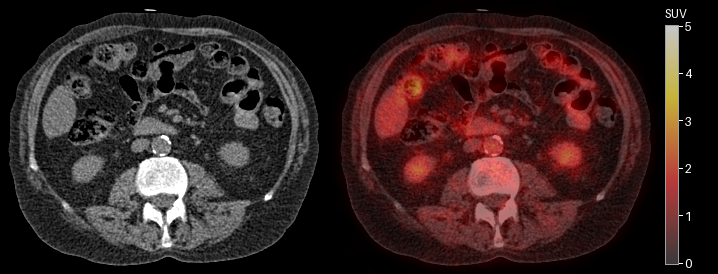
PET/CT with FDG, axial slice; left: CT; right: fused PET/CT.
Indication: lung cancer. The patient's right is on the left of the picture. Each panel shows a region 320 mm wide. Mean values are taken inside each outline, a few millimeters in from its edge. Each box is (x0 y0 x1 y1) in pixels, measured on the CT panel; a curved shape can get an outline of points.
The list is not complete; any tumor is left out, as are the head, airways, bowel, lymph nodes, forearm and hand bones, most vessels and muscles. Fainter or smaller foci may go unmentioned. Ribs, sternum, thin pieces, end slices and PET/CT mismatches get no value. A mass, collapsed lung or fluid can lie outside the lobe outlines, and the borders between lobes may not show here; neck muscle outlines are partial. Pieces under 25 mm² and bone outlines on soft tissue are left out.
Abdomen.
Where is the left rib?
At (266 192 271 198).
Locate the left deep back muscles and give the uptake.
At (175 210 239 248); SUVmean 0.8.
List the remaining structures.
Right kidney: (72 155 103 181); SUVmean 2.0
Aorta: (152 135 171 154); SUVmean 1.8
Liver: (43 85 76 137); SUVmean 1.7
Inferior vena cava: (130 138 148 152)
Right deep back muscles: (97 219 159 248); SUVmean 0.8
Right psoas: (110 170 133 204); SUVmean 0.9
Left psoas: (186 162 217 197); SUVmean 0.8
Left kidney: (220 142 248 166); SUVmean 2.0
Right rib: (30 158 36 167)
Vertebrae (parts of two levels): (137 158 186 221) and (143 202 151 221) and (167 207 179 221) and (149 209 162 224) and (161 227 171 246); SUVmean 1.3